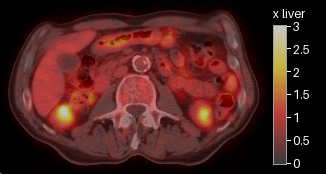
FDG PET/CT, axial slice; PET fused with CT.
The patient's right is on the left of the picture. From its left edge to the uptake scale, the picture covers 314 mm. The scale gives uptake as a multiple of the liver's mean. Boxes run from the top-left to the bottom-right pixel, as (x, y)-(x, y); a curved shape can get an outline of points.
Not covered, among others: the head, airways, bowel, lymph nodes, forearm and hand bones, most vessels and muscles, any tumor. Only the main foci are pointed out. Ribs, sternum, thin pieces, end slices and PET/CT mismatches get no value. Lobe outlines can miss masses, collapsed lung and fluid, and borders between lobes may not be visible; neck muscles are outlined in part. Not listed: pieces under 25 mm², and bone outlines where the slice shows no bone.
The slice passes through the abdomen.
Gallbladder (57, 54)-(80, 72): mean uptake 0.4 times the liver's. Left kidney (189, 100)-(212, 126): mean uptake 1.7 times the liver's. Right kidney, (49, 106)-(72, 127), mean uptake 2.0 times the liver's. Liver (32, 31)-(95, 115): here 1.0 times the whole liver's mean. Pancreas: (107, 61)-(116, 67). Stomach (92, 28)-(161, 54): mean uptake 1.3 times the liver's. Aorta, (132, 55)-(149, 72), mean uptake 0.7 times the liver's. Inferior vena cava: (114, 65)-(127, 77). The left deep back muscles are at (143, 123)-(195, 155), mean uptake 0.4 times the liver's. Right deep back muscles (77, 126)-(129, 156): mean uptake 0.4 times the liver's. Left psoas (158, 85)-(179, 112): mean uptake 0.4 times the liver's. Right psoas (95, 87)-(112, 114): mean uptake 0.3 times the liver's. Vertebrae (parts of two levels), outline (130, 75) (147, 77) (155, 92) (156, 108) (178, 119) (164, 115) (160, 117) (159, 125) (154, 127) (143, 114) (146, 107) (142, 104) (126, 106) (125, 111) (130, 116) (124, 118) (117, 128) (110, 118) (95, 119) (117, 108) (118, 86) and (142, 118)-(150, 126) and (124, 119)-(129, 126) and (131, 136)-(138, 148), mean uptake 0.8 times the liver's. The right ribs are at (23, 93)-(30, 108) and (43, 124)-(53, 133). Left ribs: (239, 92)-(245, 105) and (218, 124)-(227, 131).
On PET there is increased uptake at (200, 110)-(207, 119), in or next to the left kidney (peak uptake 2.5 times the liver's mean). Increased uptake in or close to the right kidney lies at (58, 105)-(70, 119); peak above 3 times the liver's mean, the top of the scale.